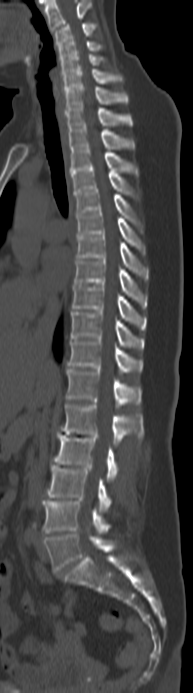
Sagittal CT following the curve of the spine, bone window.
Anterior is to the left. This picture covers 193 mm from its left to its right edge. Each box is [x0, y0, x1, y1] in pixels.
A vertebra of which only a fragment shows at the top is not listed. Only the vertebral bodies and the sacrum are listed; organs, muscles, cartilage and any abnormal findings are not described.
C2 at [45, 0, 64, 29] (cut by the top edge). The C3 vertebra is at [56, 27, 71, 41]. C4: [58, 43, 75, 56]. The C5 vertebra is at [61, 57, 78, 73]. The C6 vertebra is at [64, 72, 80, 89]. C7: [65, 90, 81, 105]. T1 at [67, 108, 81, 125]. T2: [69, 129, 86, 148]. The T3 vertebra is at [70, 150, 89, 170]. T4: [72, 171, 95, 191]. T5 at [76, 192, 99, 212]. T6: [78, 215, 102, 234]. T7 at [78, 237, 103, 257]. T8 at [76, 261, 103, 282]. The T9 vertebra is at [73, 286, 103, 308]. The T10 vertebra is at [72, 314, 100, 337]. T11 at [70, 342, 100, 367]. T12 at [67, 372, 97, 398]. The L1 vertebra is at [65, 405, 96, 434]. The L2 vertebra is at [58, 438, 94, 464]. L3 at [49, 468, 85, 497]. The L4 vertebra is at [45, 501, 78, 530]. L5 at [45, 534, 80, 566]. Sacrum and coccyx at [64, 555, 166, 683].